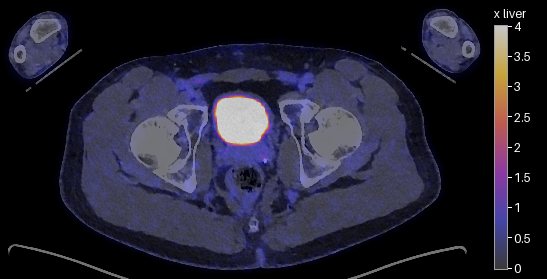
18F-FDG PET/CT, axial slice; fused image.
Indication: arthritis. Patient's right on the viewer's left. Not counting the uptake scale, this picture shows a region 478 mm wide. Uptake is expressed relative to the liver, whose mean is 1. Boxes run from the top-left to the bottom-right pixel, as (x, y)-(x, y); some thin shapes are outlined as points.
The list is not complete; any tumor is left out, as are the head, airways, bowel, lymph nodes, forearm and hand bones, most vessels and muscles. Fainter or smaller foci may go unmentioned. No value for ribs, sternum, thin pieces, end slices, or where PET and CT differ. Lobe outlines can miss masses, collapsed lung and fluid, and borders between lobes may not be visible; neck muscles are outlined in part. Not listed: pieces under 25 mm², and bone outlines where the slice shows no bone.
Pelvic level.
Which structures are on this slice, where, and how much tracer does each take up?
[{"structure": "urinary bladder", "location": "(213, 90)-(274, 143)", "uptake": "peak above 4 times the liver's mean, the top of the scale"}, {"structure": "left external iliac or femoral artery", "location": "(304, 72)-(313, 82)"}, {"structure": "right external iliac or femoral artery", "location": "(177, 79)-(185, 88)"}, {"structure": "left external iliac or femoral vein", "location": "(298, 79)-(306, 90)"}, {"structure": "right external iliac or femoral vein", "location": "(184, 86)-(194, 96)"}, {"structure": "left gluteus maximus", "location": "(269, 163)-(417, 247)", "uptake": "mean uptake 0.2 times the liver's"}, {"structure": "right gluteus maximus", "location": "(86, 168)-(239, 252)", "uptake": "mean uptake 0.2 times the liver's"}, {"structure": "left gluteus medius", "location": "(358, 114)-(405, 179)", "uptake": "mean uptake 0.3 times the liver's"}, {"structure": "right gluteus medius", "location": "(84, 111)-(123, 182)", "uptake": "mean uptake 0.3 times the liver's"}, {"structure": "left gluteus minimus", "location": "outline (371, 102) (376, 109) (376, 145) (359, 168) (349, 171) (346, 166) (368, 136)", "uptake": "mean uptake 0.4 times the liver's"}, {"structure": "right gluteus minimus", "location": "outline (117, 136) (123, 140) (131, 158) (149, 176) (140, 175) (121, 162) (114, 150) (114, 139)"}, {"structure": "left iliopsoas", "location": "(309, 71)-(348, 101)", "uptake": "mean uptake 0.3 times the liver's"}, {"structure": "right iliopsoas", "location": "(140, 77)-(179, 105)", "uptake": "mean uptake 0.3 times the liver's"}, {"structure": "left hip bone around the acetabulum", "location": "(278, 99)-(340, 187)", "uptake": "mean uptake 0.3 times the liver's"}, {"structure": "right hip bone around the acetabulum", "location": "(153, 104)-(208, 192)", "uptake": "mean uptake 0.3 times the liver's"}, {"structure": "left femur", "location": "(308, 107)-(363, 158)", "uptake": "mean uptake 0.1 times the liver's"}, {"structure": "right femur", "location": "(129, 116)-(180, 169)", "uptake": "mean uptake 0.1 times the liver's"}]